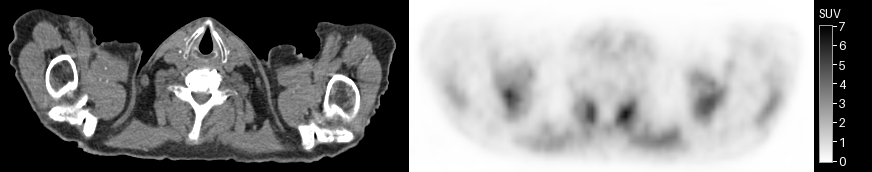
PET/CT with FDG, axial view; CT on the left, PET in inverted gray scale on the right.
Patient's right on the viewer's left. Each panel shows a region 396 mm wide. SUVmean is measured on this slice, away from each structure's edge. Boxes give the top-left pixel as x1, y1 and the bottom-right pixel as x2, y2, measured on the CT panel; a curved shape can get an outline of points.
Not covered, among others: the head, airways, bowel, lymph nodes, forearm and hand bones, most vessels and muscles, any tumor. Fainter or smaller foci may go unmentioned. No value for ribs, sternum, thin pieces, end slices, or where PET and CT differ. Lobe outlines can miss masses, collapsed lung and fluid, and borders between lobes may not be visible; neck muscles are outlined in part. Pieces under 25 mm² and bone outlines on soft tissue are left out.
The slice passes through the lower neck.
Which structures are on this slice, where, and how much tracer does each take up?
Left deep back muscles (part), x1=205 y1=107 x2=232 y2=135, no mean, as the focus overlaps it. The right deep back muscles (part) are at x1=166 y1=102 x2=190 y2=130, no mean, as the focus overlaps it. Left clavicle, x1=297 y1=124 x2=314 y2=148, SUVmean 1.0. The right clavicle is at x1=84 y1=112 x2=97 y2=135. Left humerus x1=320 y1=74 x2=360 y2=124: SUVmean 1.0. Right humerus x1=45 y1=54 x2=77 y2=99: SUVmean 0.8. Left scapula x1=313 y1=114 x2=352 y2=142: SUVmean 0.9. The right scapula is at x1=49 y1=95 x2=87 y2=124, SUVmean 1.0. The cervical vertebrae (parts of two levels) are at x1=188 y1=70 x2=219 y2=86 and outline 186,77 197,87 215,84 218,80 217,91 235,91 208,108 199,122 196,138 189,136 196,124 196,110 187,99 168,89 171,85 179,85 188,90.
Increased uptake at the edge of the left deep back muscles covers x1=199 y1=98 x2=271 y2=148 (peak SUV 6.4 in this picture). There is a focus of increased uptake in the right arm or shoulder (peak SUV 5.7 in this picture), at x1=88 y1=70 x2=122 y2=117. A focus of increased uptake lies at the edge of the right deep back muscles, at x1=166 y1=96 x2=189 y2=137; peak SUV 5.1 in this picture. A focus of increased uptake lies in the left arm or shoulder, at x1=283 y1=73 x2=315 y2=121; peak SUV 4.8 in this picture. Focal uptake in the left arm or shoulder, at x1=356 y1=94 x2=368 y2=116: peak SUV 3.1 in this picture. Focal uptake in the lower neck, far right of the midline, at x1=139 y1=133 x2=160 y2=146: peak SUV 2.7 in this picture.